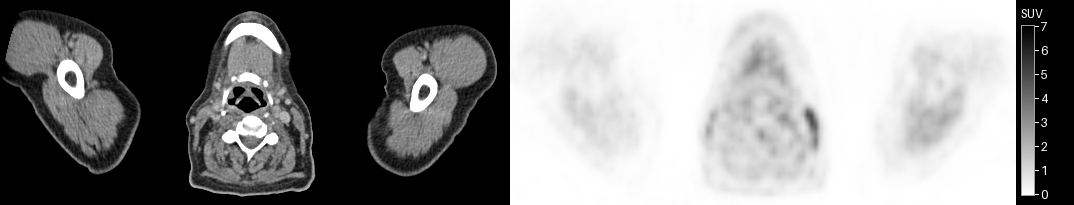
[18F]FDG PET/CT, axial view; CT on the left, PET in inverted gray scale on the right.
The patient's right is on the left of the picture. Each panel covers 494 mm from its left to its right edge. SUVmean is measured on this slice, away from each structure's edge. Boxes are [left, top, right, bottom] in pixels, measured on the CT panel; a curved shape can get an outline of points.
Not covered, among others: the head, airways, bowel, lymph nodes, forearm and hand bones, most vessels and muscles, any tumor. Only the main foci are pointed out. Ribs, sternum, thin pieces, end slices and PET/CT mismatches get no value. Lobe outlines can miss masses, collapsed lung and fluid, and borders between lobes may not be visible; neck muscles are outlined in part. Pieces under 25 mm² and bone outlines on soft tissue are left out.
Level of the middle cervical spine.
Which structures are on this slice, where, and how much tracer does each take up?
Anatomy and uptake:
- Left humerus: [410, 74, 436, 112]; mean SUV 0.8
- Right humerus: [58, 60, 84, 99]; mean SUV 0.6
- Cervical vertebrae (parts of two levels): [242, 117, 261, 125] and outline 238,123 241,123 241,128 246,132 246,134 237,134 238,141 244,148 257,148 270,134 277,135 277,141 271,144 265,142 249,157 237,142 226,142 222,139 222,135 227,131 235,132 and [256, 125, 266, 136]
A focus of increased uptake lies at the level of the middle of the neck, far left of the midline, at [296, 110, 306, 132]; SUV up to 4.9 here.